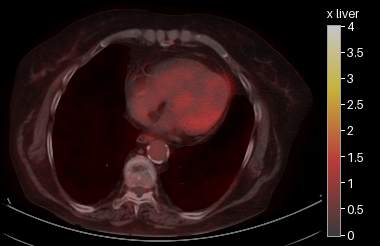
FDG PET/CT, transverse slice; PET fused with CT.
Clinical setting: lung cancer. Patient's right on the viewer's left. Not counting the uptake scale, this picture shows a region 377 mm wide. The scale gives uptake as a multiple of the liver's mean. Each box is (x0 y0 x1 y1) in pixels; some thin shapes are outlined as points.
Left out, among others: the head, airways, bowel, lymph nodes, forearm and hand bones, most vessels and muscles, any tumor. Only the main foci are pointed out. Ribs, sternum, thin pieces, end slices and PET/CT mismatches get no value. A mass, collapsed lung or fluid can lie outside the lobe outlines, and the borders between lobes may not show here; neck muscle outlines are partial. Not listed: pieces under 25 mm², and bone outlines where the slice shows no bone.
The slice passes through the chest.
Left lower lobe, (160 136 249 209), mean uptake 0.3 times the liver's. Right lower lobe, (53 100 136 203), mean uptake 0.2 times the liver's. The right middle lobe is at (62 45 127 113), mean uptake 0.1 times the liver's. The left upper lobe is at (217 98 253 138), mean uptake 0.1 times the liver's. Myocardium: outline 206,71 220,75 227,82 227,103 210,128 200,133 188,133 184,128 204,122 218,107 223,94 221,83 213,77 205,77 167,103 165,98 189,77. Left atrium, (150 108 182 133), mean uptake 0.6 times the liver's. The right atrium is at (123 75 163 122), mean uptake 0.6 times the liver's. Left ventricle, (167 78 222 127), mean uptake 0.9 times the liver's. The right ventricle is at (148 58 208 97), mean uptake 0.6 times the liver's. Aorta (147 140 168 162): mean uptake 0.7 times the liver's. Left deep back muscles, (141 206 174 224), mean uptake 0.3 times the liver's. The right deep back muscles are at (101 204 132 220), mean uptake 0.3 times the liver's. The vertebrae (parts of two levels) are at (126 158 154 187) and (113 192 158 210) and (135 205 138 212). Right ribs: (91 44 103 55) and (63 69 74 83) and (51 93 59 112) and (47 135 53 165) and (73 204 95 212). The left ribs are at (223 54 228 62) and (240 76 250 91) and (254 104 260 121) and (242 143 252 167) and (179 211 206 218).